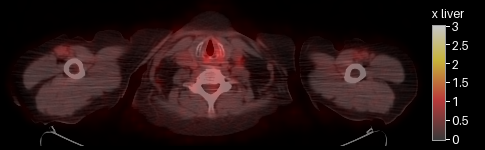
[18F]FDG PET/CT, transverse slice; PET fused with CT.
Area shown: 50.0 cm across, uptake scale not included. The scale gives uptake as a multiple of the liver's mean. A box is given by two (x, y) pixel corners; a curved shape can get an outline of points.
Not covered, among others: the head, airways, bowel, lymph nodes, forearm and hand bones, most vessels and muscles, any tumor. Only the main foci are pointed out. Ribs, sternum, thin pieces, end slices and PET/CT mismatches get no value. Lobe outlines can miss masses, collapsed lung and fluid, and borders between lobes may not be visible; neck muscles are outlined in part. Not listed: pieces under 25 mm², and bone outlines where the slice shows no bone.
Level of the lower cervical spine.
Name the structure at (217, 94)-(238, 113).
Left deep back muscles (part), mean uptake 0.3 times the liver's.
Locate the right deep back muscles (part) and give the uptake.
At (180, 94)-(204, 112); mean uptake 0.3 times the liver's.
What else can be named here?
Cervical vertebra: outline (206, 70) (217, 70) (223, 76) (236, 81) (215, 98) (211, 114) (207, 100) (183, 84)
Left humerus: (345, 63)-(366, 82); mean uptake 0.2 times the liver's
Right humerus: (64, 58)-(83, 78); mean uptake 0.3 times the liver's
Left thyroid lobe: (227, 48)-(230, 56)